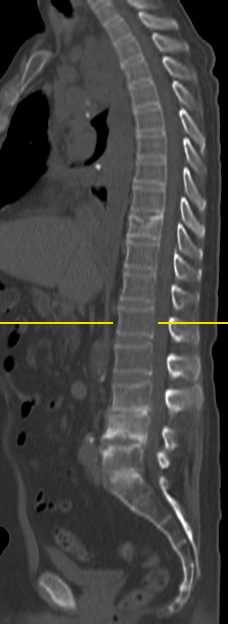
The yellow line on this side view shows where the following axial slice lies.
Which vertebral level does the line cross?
Level: L1.
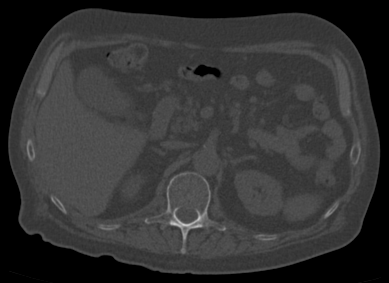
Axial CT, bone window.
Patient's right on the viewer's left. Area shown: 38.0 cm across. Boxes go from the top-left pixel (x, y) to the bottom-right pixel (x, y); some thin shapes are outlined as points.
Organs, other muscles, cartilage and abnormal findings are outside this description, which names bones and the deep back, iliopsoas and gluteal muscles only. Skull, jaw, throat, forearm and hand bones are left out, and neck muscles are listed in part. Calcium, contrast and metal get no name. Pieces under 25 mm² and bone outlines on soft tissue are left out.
| Structure | Location |
|---|---|
| L1 vertebra | outline (181, 173) (195, 173) (206, 180) (210, 191) (207, 218) (224, 226) (224, 230) (212, 225) (207, 229) (194, 227) (188, 230) (184, 253) (181, 252) (182, 233) (177, 225) (162, 227) (161, 222) (145, 222) (145, 219) (167, 210) (168, 183) |
| left 10th rib | (350, 141) to (360, 164) |
| left 11th rib | (324, 201) to (339, 217) |
| left 12th rib | (255, 234) to (275, 239) |
| right 10th rib | (27, 138) to (34, 159) |
| right 11th rib | (50, 195) to (66, 213) |
| right 12th rib | (98, 225) to (118, 228) |
| left deep back muscles | (189, 231) to (251, 257) |
| right deep back muscles | (121, 228) to (179, 251) |